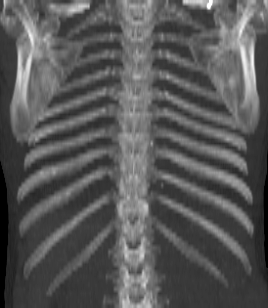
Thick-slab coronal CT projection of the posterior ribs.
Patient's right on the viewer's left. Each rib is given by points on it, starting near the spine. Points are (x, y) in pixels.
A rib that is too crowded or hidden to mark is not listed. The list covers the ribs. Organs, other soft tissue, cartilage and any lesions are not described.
Right 2nd rib: (67, 36)
Right 3rd rib: (108, 37) (87, 41)
Right 4th rib: (108, 53) (87, 61)
Right 5th rib: (107, 73) (86, 80) (64, 88)
Right 6th rib: (106, 91) (85, 99) (63, 107)
Right 7th rib: (105, 112) (84, 118) (63, 126)
Right 8th rib: (104, 130) (83, 139) (62, 146)
Right 9th rib: (103, 150) (83, 159) (62, 168)
Right 10th rib: (103, 171) (82, 183) (61, 197)
Right 11th rib: (103, 201) (83, 214) (62, 231)
Right 12th rib: (104, 234) (85, 255) (64, 273)
Left 1st rib: (166, 8)
Left 2nd rib: (166, 18)
Left 3rd rib: (166, 37) (186, 41)
Left 4th rib: (166, 54) (187, 64)
Left 5th rib: (165, 75) (185, 85) (206, 92)
Left 6th rib: (164, 95) (184, 105) (205, 114)
Left 7th rib: (163, 112) (184, 122) (204, 130)
Left 8th rib: (162, 131) (183, 140) (204, 151)
Left 9th rib: (162, 151) (183, 160) (203, 172)
Left 10th rib: (162, 175) (182, 184) (203, 195)
Left 11th rib: (161, 199) (182, 209) (204, 223)
Left 12th rib: (163, 229) (184, 248) (206, 264)